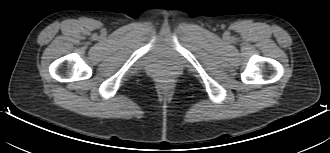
Axial CT, soft-tissue window.
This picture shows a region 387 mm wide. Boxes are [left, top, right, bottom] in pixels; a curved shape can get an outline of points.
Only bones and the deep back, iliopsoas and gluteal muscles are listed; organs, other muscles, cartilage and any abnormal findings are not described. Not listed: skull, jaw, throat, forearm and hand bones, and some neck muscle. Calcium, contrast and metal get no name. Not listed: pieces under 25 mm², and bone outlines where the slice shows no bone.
The slice passes through the pelvis.
Left ischium and pubic bone at outline 172,36 194,57 205,73 225,90 225,96 220,103 210,98 195,68 172,47. The right inferior pubic (ischiopubic) ramus and ischium are at outline 151,41 152,46 122,74 114,94 104,98 99,92 101,84 113,76 135,51. Left femur at [242, 55, 284, 84]. Right femur at [48, 53, 90, 82]. Left gluteus maximus: [187, 89, 278, 122]. Right gluteus maximus at [46, 85, 140, 117]. Left iliopsoas: [241, 45, 253, 57].